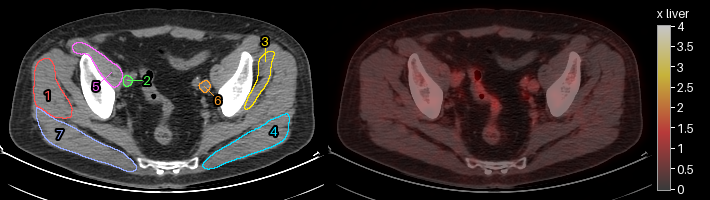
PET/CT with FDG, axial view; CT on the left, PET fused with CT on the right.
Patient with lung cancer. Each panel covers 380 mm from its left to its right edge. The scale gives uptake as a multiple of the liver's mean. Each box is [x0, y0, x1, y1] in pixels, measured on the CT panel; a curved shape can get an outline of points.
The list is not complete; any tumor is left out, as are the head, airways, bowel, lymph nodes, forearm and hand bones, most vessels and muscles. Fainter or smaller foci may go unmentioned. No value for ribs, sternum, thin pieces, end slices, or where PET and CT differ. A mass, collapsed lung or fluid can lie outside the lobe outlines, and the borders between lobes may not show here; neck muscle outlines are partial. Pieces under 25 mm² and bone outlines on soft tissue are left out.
The slice passes through the pelvis.
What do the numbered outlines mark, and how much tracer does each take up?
1: right gluteus medius, mean uptake 0.4 times the liver's
2: right iliac vein
3: left gluteus minimus, mean uptake 0.2 times the liver's
4: left gluteus maximus, mean uptake 0.3 times the liver's
5: right iliopsoas, mean uptake 0.4 times the liver's
6: left external iliac vein
7: right gluteus maximus, mean uptake 0.3 times the liver's
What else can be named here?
Left external iliac artery: [192, 77, 199, 85]
Right external iliac artery: [128, 72, 135, 77]
Left gluteus medius: [241, 52, 293, 127]; mean uptake 0.3 times the liver's
Right gluteus minimus: outline 59,56 72,62 75,82 90,113 74,103 61,81; mean uptake 0.4 times the liver's
Left iliopsoas: outline 250,37 255,40 255,46 241,54 234,72 223,84 213,84 209,78 211,68; mean uptake 0.3 times the liver's
Left ilium: [218, 52, 252, 116]; mean uptake 0.5 times the liver's
Right ilium: [80, 54, 114, 118]; mean uptake 0.5 times the liver's
Sacrum: [138, 158, 197, 173]